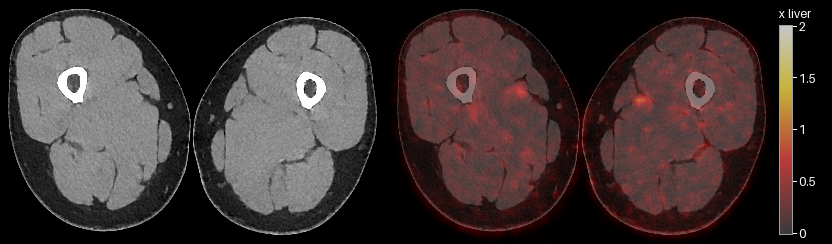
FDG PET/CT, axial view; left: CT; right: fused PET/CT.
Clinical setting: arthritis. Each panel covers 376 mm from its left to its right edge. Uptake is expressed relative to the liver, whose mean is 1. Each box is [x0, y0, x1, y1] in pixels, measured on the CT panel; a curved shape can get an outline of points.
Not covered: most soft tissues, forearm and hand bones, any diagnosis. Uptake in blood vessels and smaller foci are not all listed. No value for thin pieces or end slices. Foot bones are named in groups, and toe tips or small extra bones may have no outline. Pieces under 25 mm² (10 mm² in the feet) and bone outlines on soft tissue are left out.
The slice passes through the thighs.
Outlined structures:
Left femur: [297, 69, 327, 108]; mean uptake 0.2 times the liver's
Right femur: [57, 65, 87, 102]; mean uptake 0.2 times the liver's